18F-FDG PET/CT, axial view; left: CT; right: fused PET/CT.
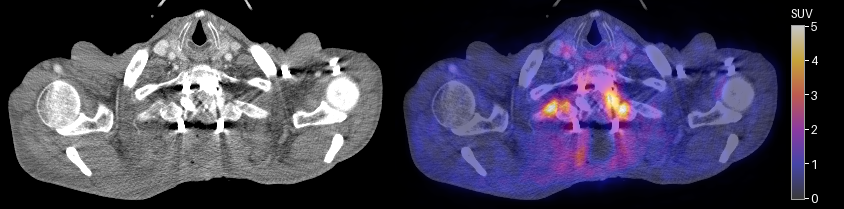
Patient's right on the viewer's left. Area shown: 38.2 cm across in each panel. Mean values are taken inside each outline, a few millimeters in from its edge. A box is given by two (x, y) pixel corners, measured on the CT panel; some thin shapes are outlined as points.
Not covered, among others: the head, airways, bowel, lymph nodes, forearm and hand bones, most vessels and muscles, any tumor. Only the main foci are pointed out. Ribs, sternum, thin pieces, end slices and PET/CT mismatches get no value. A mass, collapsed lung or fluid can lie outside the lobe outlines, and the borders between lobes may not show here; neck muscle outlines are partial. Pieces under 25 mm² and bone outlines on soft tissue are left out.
The slice passes through the thoracic inlet.
[{"structure": "left lobe of the thyroid", "location": "(214, 40)-(228, 58)"}, {"structure": "right lobe of the thyroid", "location": "(171, 40)-(182, 56)"}, {"structure": "left paraspinal muscles", "location": "(208, 141)-(233, 156)", "uptake": "mean SUV 1.5"}, {"structure": "right paraspinal muscles", "location": "(163, 141)-(179, 160)"}, {"structure": "left clavicle", "location": "(249, 44)-(275, 75)", "uptake": "mean SUV 0.6"}, {"structure": "right clavicle", "location": "(125, 48)-(148, 87)", "uptake": "mean SUV 0.7"}, {"structure": "left humerus", "location": "(325, 76)-(358, 111)", "uptake": "mean SUV 0.4"}, {"structure": "right humerus", "location": "(37, 80)-(80, 130)", "uptake": "mean SUV 0.4"}, {"structure": "left scapula", "location": "(293, 99)-(348, 127) and (324, 132)-(342, 162)", "uptake": "mean SUV 0.5"}, {"structure": "right scapula", "location": "(57, 106)-(112, 136) and (66, 145)-(90, 175)", "uptake": "mean SUV 0.5"}, {"structure": "vertebrae (parts of three levels)", "location": "(192, 65)-(216, 72) and (188, 74)-(222, 98) and (186, 89)-(196, 95) and (181, 97)-(193, 108) and (217, 99)-(222, 105) and (223, 103)-(239, 119)"}, {"structure": "right ribs", "location": "(133, 81)-(170, 99) and (138, 99)-(170, 119)"}, {"structure": "left ribs", "location": "(224, 74)-(239, 81) and (247, 77)-(268, 90) and (230, 100)-(269, 117)"}]
Focal uptake in the lower neck, left of the midline, next to the spine, at (207, 91)-(234, 120): peak above the display maximum of SUV 5. A focus of increased uptake lies at the edge of a right rib, at (149, 103)-(162, 117); peak above the display maximum of SUV 5. There is a focus of increased uptake in the lower neck, right of the midline, next to a right rib (SUV up to 3.7 here), at (162, 99)-(174, 113). Focal uptake in the lower neck, right of the midline, next to a right rib, at (147, 98)-(160, 109): SUV up to 3.1 here. Focal uptake in the lower neck, right of the midline, next to the right paraspinal muscles, at (180, 148)-(188, 164): SUV up to 3.1 here. Uptake next to a vertebra can come from degenerative change or muscle, though infection, inflammation or a tumor can look alike.